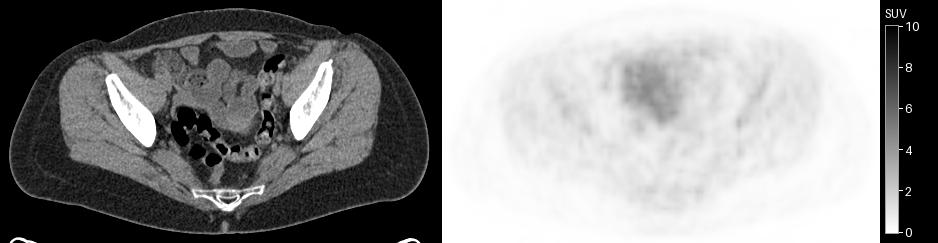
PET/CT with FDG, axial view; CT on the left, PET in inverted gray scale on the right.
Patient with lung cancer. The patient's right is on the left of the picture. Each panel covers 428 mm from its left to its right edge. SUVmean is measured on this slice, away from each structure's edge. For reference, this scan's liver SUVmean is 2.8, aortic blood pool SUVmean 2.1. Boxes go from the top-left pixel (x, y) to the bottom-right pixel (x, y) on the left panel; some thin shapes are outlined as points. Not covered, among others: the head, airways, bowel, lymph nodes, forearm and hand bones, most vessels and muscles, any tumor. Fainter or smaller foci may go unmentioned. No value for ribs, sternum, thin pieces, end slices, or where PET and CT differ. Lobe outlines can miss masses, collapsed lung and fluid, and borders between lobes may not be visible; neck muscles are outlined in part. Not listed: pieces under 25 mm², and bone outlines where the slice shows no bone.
The slice passes through the pelvis.
| Structure | Location | Uptake |
|---|---|---|
| left external iliac artery | (276, 71) to (282, 81) | - |
| right external iliac artery | (154, 73) to (162, 78) | - |
| left external iliac vein | (273, 82) to (279, 95) | - |
| right external iliac vein | (160, 76) to (172, 90) | - |
| left gluteus maximus | outline (359, 136) (369, 137) (370, 147) (358, 161) (317, 173) (275, 195) (268, 190) (277, 177) (308, 154) | SUVmean 0.7 |
| right gluteus maximus | outline (69, 139) (104, 143) (114, 150) (139, 157) (181, 183) (192, 199) (179, 201) (138, 179) (82, 161) (69, 152) | SUVmean 0.7 |
| left gluteus medius | (308, 54) to (376, 147) | SUVmean 1.0 |
| right gluteus medius | outline (74, 71) (81, 76) (88, 109) (135, 152) (119, 142) (77, 138) (66, 132) (62, 119) (62, 86) (66, 74) | SUVmean 1.0 |
| left gluteus minimus | outline (345, 57) (352, 59) (349, 90) (333, 115) (319, 124) (317, 122) (333, 93) (334, 70) | SUVmean 1.1 |
| right gluteus minimus | outline (88, 70) (101, 77) (108, 104) (128, 135) (109, 124) (89, 101) | SUVmean 0.8 |
| left iliopsoas | (279, 43) to (330, 101) | SUVmean 0.9 |
| right iliopsoas | (105, 57) to (164, 109) | SUVmean 0.9 |
| left ilium | (290, 60) to (332, 139) | SUVmean 1.6 |
| right ilium | (106, 74) to (155, 145) | SUVmean 1.5 |
| sacrum | (193, 185) to (264, 210) | SUVmean 1.1 |
There is also increased uptake at (198, 83) to (213, 104) (peak SUV 4.6 in this picture).